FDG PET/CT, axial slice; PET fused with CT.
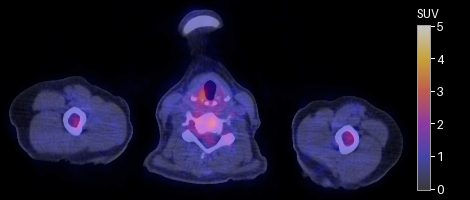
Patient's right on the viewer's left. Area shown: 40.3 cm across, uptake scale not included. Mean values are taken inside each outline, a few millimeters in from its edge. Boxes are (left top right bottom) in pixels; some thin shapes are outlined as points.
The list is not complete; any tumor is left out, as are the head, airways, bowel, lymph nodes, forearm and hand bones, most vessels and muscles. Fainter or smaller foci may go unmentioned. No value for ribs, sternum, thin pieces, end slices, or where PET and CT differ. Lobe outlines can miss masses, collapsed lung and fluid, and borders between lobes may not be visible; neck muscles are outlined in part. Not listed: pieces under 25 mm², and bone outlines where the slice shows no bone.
Level of the middle cervical spine.
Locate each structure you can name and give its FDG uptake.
Outlined structures:
- Left paraspinal muscles (part): (216 152 230 165)
- Right paraspinal muscles (part): (181 152 193 162)
- Left humerus: (335 125 358 154); mean SUV 1.6
- Right humerus: (64 107 85 135); mean SUV 1.5
- Cervical vertebrae (parts of two levels): (184 112 230 132) and (185 130 203 148) and (182 132 192 140) and (207 133 233 151); mean SUV 2.3
Focal uptake at the level of the middle of the neck, near the midline, in front of the spine, at (199 91 205 100): SUV up to 2.8 here.